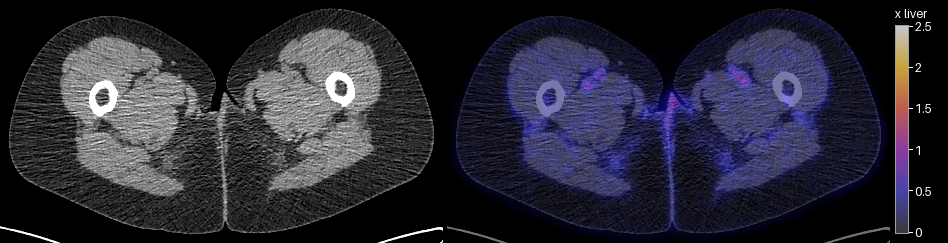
[18F]FDG PET/CT, axial view; left: CT; right: fused PET/CT.
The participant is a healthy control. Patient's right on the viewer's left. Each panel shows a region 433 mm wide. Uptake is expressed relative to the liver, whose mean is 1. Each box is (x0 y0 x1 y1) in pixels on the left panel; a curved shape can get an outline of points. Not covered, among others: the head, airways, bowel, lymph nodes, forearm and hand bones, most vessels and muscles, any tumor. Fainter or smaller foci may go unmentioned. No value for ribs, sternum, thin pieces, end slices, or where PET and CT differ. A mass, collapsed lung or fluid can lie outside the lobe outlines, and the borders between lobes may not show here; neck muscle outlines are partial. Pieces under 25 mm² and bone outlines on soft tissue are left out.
Upper thighs.
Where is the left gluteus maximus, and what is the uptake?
At (275 120 368 188); mean uptake 0.2 times the liver's.
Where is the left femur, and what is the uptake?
At (325 71 354 105); mean uptake 0.3 times the liver's.
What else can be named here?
Right femur: (89 79 117 115); mean uptake 0.3 times the liver's
Right gluteus maximus: (78 132 176 193); mean uptake 0.2 times the liver's